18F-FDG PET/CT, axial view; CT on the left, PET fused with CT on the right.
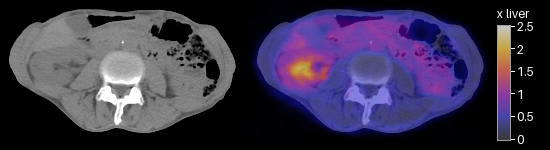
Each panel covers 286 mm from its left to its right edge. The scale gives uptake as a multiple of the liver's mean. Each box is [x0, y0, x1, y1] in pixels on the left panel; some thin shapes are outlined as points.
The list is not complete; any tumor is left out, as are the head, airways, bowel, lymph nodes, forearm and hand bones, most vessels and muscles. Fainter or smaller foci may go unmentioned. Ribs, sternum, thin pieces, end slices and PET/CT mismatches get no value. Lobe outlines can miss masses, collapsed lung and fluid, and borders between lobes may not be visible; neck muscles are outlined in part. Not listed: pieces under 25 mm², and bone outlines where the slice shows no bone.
Abdominal level.
On this slice:
Gallbladder: [65, 12, 89, 36]; mean uptake 0.7 times the liver's
Right kidney: [33, 50, 69, 82]; mean uptake 1.4 times the liver's
Liver: [39, 18, 73, 49]; here 0.7 times the whole liver's mean
Aorta: [121, 37, 135, 49]
Left deep back muscles: [125, 100, 174, 131]; mean uptake 0.3 times the liver's
Right deep back muscles: [65, 98, 111, 129]; mean uptake 0.4 times the liver's
Left psoas: [147, 62, 164, 92]; mean uptake 0.3 times the liver's
Right psoas: [73, 60, 97, 88]; mean uptake 0.4 times the liver's
Vertebrae (parts of two levels): [96, 86, 109, 100] and outline 110,93 116,100 122,100 129,95 135,99 135,102 128,102 123,105 120,121 117,123 115,123 114,118 116,104 106,100 108,98 106,95 and [136, 97, 143, 104]
On PET there is increased uptake at [47, 64, 59, 72], in or next to the right kidney (peak uptake 2.3 times the liver's mean).